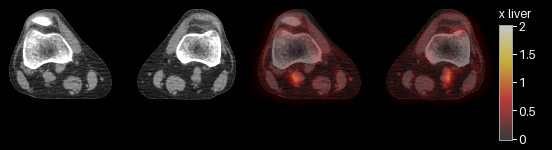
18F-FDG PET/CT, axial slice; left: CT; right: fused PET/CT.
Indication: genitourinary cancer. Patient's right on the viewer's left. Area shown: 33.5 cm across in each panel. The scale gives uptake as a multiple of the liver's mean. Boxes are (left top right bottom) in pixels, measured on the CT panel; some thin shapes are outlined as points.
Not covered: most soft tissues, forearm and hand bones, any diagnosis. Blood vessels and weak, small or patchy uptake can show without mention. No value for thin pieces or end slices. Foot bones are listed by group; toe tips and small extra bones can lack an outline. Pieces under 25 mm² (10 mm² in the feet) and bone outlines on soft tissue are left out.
Knee region.
The left femur is at (176 30 220 66), mean uptake 0.1 times the liver's. Right femur (23 30 72 68): mean uptake 0.1 times the liver's. Right patella: (32 14 51 25).